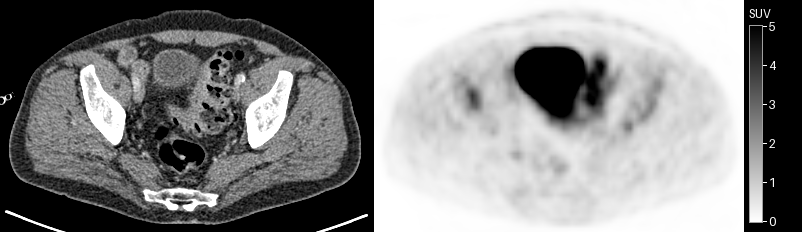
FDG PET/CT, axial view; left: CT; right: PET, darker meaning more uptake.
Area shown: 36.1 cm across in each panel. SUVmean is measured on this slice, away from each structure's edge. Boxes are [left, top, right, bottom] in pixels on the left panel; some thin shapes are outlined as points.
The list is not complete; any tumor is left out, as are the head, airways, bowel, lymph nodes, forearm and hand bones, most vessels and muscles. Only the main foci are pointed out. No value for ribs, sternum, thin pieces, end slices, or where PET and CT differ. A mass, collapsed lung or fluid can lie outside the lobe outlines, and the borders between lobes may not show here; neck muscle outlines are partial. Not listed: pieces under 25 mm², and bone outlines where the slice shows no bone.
Pelvis.
Urinary bladder [153, 50, 199, 87]: peak above SUV 5, the top of the scale. Left external iliac artery: [235, 71, 245, 82]. Right external iliac artery at [132, 73, 138, 89]. Left external iliac vein: [233, 82, 240, 98]. The right external iliac vein is at [133, 85, 143, 101]. The left gluteus maximus is at outline 338,147 334,167 323,175 273,184 234,203 224,201 224,196 239,180 259,168 286,164 319,150, SUVmean 0.7. Right gluteus maximus outline 33,139 53,150 117,171 134,185 140,201 135,203 106,187 39,169 30,155: SUVmean 0.5. Left gluteus medius [267, 83, 342, 159]: SUVmean 0.7. Right gluteus medius [30, 79, 81, 150]: SUVmean 0.9. Left gluteus minimus, outline 303,77 311,80 308,106 288,135 278,139 276,137 295,102 299,79, SUVmean 0.7. The right gluteus minimus is at outline 64,71 69,71 74,77 78,101 100,136 82,129 65,107 59,92 59,77, SUVmean 0.9. Left iliopsoas [241, 57, 299, 101]: SUVmean 1.1. Right iliopsoas [75, 53, 129, 101]: SUVmean 1.1. Left ilium, [246, 71, 292, 147], SUVmean 1.7. The right ilium is at [81, 65, 125, 144], SUVmean 1.8. Sacrum [144, 188, 217, 210]: SUVmean 0.7.
Increased uptake in or close to the urinary bladder lies at [140, 47, 230, 119]; peak above SUV 5, the top of the scale.